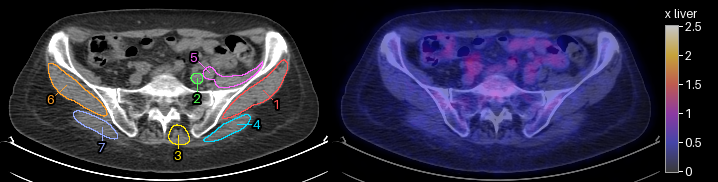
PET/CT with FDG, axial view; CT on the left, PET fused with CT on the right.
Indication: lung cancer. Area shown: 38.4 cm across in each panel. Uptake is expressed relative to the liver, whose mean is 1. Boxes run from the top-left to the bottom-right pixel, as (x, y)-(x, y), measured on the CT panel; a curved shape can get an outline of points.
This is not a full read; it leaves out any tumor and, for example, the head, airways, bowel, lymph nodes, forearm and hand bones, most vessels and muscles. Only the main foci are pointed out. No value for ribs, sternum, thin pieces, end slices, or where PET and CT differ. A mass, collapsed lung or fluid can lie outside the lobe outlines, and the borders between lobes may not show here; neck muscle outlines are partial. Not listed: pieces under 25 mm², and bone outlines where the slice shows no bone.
The slice passes through the pelvis.
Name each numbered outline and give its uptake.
1: left gluteus medius, mean uptake 0.3 times the liver's
2: left iliac vein
3: left deep back muscles, mean uptake 0.4 times the liver's
4: left gluteus maximus, mean uptake 0.4 times the liver's
5: left iliopsoas, mean uptake 0.4 times the liver's
6: right gluteus medius, mean uptake 0.4 times the liver's
7: right gluteus maximus, mean uptake 0.4 times the liver's
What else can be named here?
Left iliac artery: (200, 64)-(205, 68)
Right iliac artery: (135, 64)-(144, 71)
Right iliac vein: (130, 73)-(140, 83)
Right deep back muscles: (138, 123)-(160, 143); mean uptake 0.4 times the liver's
Right iliopsoas: (76, 64)-(101, 84)
Left ilium: outline (269, 31) (280, 35) (285, 50) (271, 68) (229, 101) (211, 128) (197, 137) (194, 136) (193, 126) (204, 120) (214, 100) (213, 92) (242, 86) (263, 66); mean uptake 0.6 times the liver's
Right ilium: outline (60, 32) (67, 36) (68, 54) (75, 69) (92, 84) (115, 90) (117, 104) (136, 129) (133, 136) (126, 134) (113, 122) (105, 104) (92, 88) (55, 60) (49, 44) (52, 37); mean uptake 0.6 times the liver's
Sacrum: (117, 75)-(212, 119) and (149, 108)-(179, 131); mean uptake 0.6 times the liver's